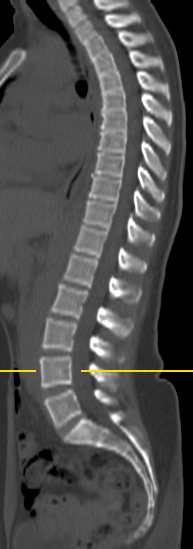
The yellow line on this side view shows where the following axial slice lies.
The line crosses the L4 vertebral body.
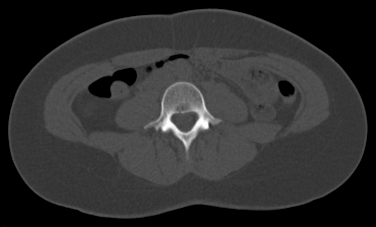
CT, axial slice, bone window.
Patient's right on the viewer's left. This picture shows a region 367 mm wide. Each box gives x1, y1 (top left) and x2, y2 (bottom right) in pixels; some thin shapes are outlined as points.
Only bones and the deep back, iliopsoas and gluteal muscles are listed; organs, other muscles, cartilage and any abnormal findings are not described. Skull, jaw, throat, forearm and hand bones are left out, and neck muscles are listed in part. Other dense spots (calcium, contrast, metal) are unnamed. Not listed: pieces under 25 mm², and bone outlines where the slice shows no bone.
Labeled structures:
- L4: outline 176,82 192,83 203,96 207,112 220,120 215,124 208,122 207,129 199,129 187,152 184,143 172,130 144,127 159,118 165,90
- Left paraspinal muscles: x1=194 y1=128 x2=252 y2=178
- Right paraspinal muscles: x1=121 y1=134 x2=184 y2=182
- Left psoas muscle: x1=204 y1=82 x2=244 y2=121
- Right psoas muscle: x1=116 y1=88 x2=158 y2=127